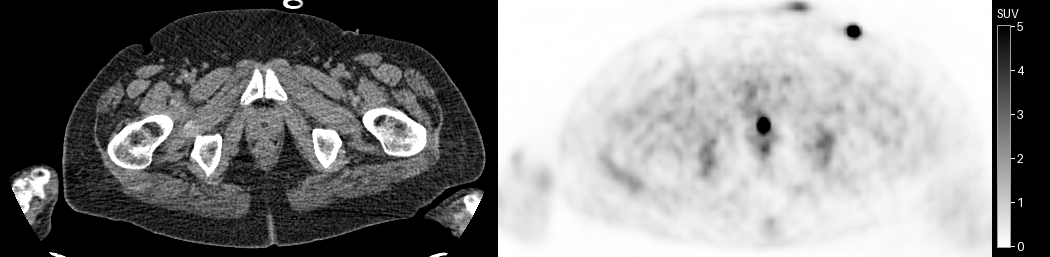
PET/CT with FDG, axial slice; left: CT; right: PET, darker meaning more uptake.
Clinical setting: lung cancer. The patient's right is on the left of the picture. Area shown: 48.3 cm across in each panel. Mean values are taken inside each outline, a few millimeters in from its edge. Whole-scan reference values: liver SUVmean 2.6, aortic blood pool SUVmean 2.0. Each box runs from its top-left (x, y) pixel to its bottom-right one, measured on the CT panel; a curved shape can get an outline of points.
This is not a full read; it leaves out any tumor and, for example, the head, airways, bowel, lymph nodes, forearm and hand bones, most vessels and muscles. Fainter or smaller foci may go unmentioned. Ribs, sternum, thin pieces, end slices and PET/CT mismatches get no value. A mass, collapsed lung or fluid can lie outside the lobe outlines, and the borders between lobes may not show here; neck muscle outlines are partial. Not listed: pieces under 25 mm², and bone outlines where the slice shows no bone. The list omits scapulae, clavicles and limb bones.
Pelvic level.
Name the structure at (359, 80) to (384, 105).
Left iliopsoas muscle, mean SUV 1.1.
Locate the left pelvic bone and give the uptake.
At (312, 128) to (340, 167) and (266, 70) to (287, 101); mean SUV 2.0.
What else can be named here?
Right iliopsoas muscle: (142, 83) to (172, 110); mean SUV 1.1
Right pelvic bone: (191, 134) to (221, 176) and (240, 70) to (262, 104); mean SUV 2.0
Left gluteus maximus: (291, 160) to (424, 211); mean SUV 0.7
Right gluteus maximus: (119, 171) to (246, 216); mean SUV 0.9
Further areas of uptake in the abdomen or pelvis: (259, 117) to (271, 134) and (349, 26) to (361, 37); highest among them: peak above the display maximum of SUV 5.